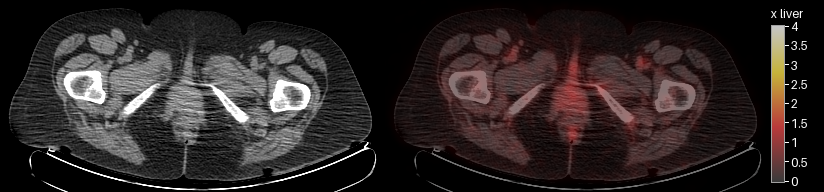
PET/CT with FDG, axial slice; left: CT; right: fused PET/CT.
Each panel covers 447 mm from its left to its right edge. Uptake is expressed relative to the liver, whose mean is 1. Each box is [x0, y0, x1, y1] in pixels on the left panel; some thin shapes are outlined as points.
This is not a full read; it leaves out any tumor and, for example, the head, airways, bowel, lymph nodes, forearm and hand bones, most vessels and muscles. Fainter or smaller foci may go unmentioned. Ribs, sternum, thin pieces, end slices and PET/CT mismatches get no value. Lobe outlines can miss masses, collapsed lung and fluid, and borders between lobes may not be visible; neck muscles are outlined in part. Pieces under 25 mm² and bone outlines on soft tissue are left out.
The slice passes through the pelvis.
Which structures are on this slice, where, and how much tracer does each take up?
Anatomy and uptake:
Left gluteus maximus: [245, 122, 304, 163]; about 0.2 x liver
Right gluteus maximus: [69, 113, 141, 160]; about 0.3 x liver
Left iliopsoas muscle: [268, 73, 279, 85]
Right iliopsoas muscle: [101, 69, 105, 74]
Left ischiopubic ramus and ischium: outline 208,84 222,92 246,115 246,120 238,121
Right ischiopubic ramus and ischium: outline 155,84 158,84 158,86 138,107 129,114 123,112 132,100
Left femur: [270, 80, 310, 110]; about 0.3 x liver
Right femur: [64, 70, 104, 103]; about 0.3 x liver